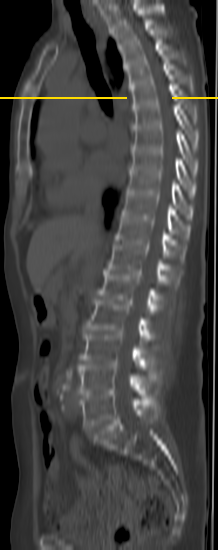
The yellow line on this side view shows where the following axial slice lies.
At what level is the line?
The line runs through the body of T5.
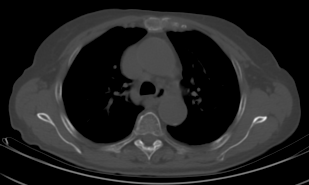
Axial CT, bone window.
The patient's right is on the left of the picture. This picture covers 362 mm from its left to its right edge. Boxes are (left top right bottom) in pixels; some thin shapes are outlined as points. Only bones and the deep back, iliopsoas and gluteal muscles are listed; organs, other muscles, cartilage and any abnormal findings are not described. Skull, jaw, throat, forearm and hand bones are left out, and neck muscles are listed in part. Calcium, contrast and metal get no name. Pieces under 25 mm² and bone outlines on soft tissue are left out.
[{"structure": "T5", "location": "(137 112 161 136) and (134 142 162 158)"}, {"structure": "part of T6", "location": "(153 140 160 145) and (136 140 142 144)"}, {"structure": "left rib 3", "location": "(232 59 241 80)"}, {"structure": "left rib 4", "location": "(237 95 245 120)"}, {"structure": "left rib 5", "location": "(211 134 228 149)"}, {"structure": "left rib 6", "location": "(166 140 186 152)"}, {"structure": "right rib 3", "location": "(68 47 78 65)"}, {"structure": "right rib 4", "location": "(55 83 60 101)"}, {"structure": "right rib 5", "location": "(61 115 76 137)"}, {"structure": "right rib 6", "location": "(103 132 136 152)"}, {"structure": "sternum", "location": "(144 18 167 31)"}, {"structure": "left scapula", "location": "(219 116 266 159)"}, {"structure": "right scapula", "location": "(37 112 80 152)"}, {"structure": "left paraspinal muscles", "location": "(153 150 178 163)"}, {"structure": "right paraspinal muscles", "location": "(121 148 145 163)"}]